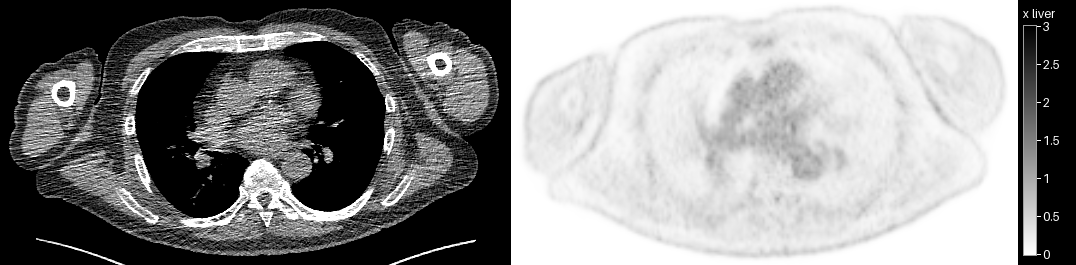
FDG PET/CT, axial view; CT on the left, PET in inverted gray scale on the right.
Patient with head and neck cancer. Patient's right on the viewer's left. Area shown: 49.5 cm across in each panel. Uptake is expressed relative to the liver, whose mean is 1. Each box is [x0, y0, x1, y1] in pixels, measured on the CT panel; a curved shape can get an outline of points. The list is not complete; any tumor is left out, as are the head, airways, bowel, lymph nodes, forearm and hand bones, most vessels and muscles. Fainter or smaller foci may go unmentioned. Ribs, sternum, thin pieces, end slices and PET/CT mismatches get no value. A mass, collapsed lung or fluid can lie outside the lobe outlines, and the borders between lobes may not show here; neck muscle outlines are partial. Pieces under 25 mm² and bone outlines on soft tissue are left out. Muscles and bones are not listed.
Chest.
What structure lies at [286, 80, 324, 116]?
Myocardium, mean uptake 0.5 times the liver's.
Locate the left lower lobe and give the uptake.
At [292, 144, 378, 211] and [302, 150, 312, 162]; mean uptake 0.3 times the liver's.
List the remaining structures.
Junction of the right ventricular outflow tract and the main pulmonary artery: [248, 59, 295, 93]; mean uptake 0.8 times the liver's
Left upper lobe: [282, 43, 383, 149]; mean uptake 0.2 times the liver's
Right middle lobe: [135, 90, 197, 174]; mean uptake 0.3 times the liver's
Right upper lobe: [136, 53, 223, 108] and [150, 173, 177, 189]; mean uptake 0.2 times the liver's
Left atrium: [237, 113, 285, 150]; mean uptake 0.8 times the liver's
Right lower lobe: [159, 155, 246, 217]; mean uptake 0.3 times the liver's
Aorta: [215, 81, 252, 114] and [279, 153, 309, 180]; mean uptake 0.9 times the liver's